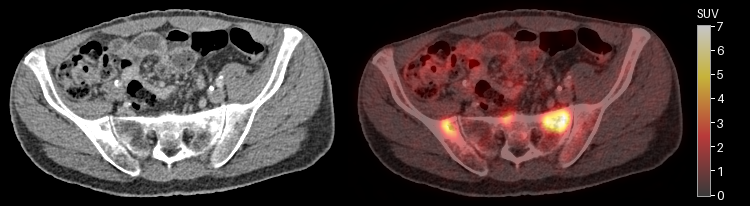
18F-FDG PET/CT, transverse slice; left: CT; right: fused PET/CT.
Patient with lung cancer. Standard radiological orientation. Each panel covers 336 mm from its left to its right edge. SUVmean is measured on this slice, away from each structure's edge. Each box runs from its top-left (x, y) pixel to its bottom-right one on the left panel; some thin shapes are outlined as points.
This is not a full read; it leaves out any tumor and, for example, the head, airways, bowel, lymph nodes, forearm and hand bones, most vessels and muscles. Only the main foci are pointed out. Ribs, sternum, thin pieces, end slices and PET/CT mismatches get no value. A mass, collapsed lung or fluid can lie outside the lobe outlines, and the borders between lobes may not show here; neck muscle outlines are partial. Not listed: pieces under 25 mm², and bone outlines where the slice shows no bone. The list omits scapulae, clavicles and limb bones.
The slice passes through the pelvis.
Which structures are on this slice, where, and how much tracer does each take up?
Left iliac artery at (216, 76) to (223, 85). The right iliac artery is at (114, 80) to (121, 85). The left iliac vein is at (210, 86) to (224, 102). Right iliac vein: (116, 88) to (124, 99). Left paraspinal muscles, (174, 160) to (203, 178), mean SUV 0.5. Right paraspinal muscles (142, 159) to (166, 179): mean SUV 0.6. Left gluteus maximus, (222, 129) to (303, 173), mean SUV 0.5. The right gluteus maximus is at outline (44, 145) (104, 163) (117, 171) (120, 178) (101, 178) (54, 161) (42, 149), mean SUV 0.5. Left gluteus medius outline (308, 54) (315, 57) (320, 69) (320, 92) (314, 107) (297, 121) (279, 125) (266, 135) (248, 141) (251, 128) (267, 106) (295, 87): mean SUV 0.6. The right gluteus medius is at (17, 94) to (93, 152), mean SUV 0.5. Left gluteus minimus, outline (298, 46) (303, 56) (294, 85) (280, 99) (265, 105) (284, 81) (291, 54), mean SUV 0.6. The right gluteus minimus is at (28, 74) to (49, 107). The left iliopsoas muscle is at (222, 40) to (280, 101), mean SUV 0.7. The right iliopsoas muscle is at (57, 83) to (117, 118), mean SUV 0.9. The left pelvic bone is at outline (286, 29) (299, 30) (302, 37) (291, 52) (282, 83) (257, 108) (250, 129) (233, 155) (215, 167) (212, 156) (225, 129) (226, 107) (248, 104) (260, 94) (272, 77), mean SUV 1.3. Right pelvic bone, outline (37, 48) (44, 52) (45, 67) (62, 103) (88, 121) (107, 116) (111, 135) (138, 167) (136, 175) (123, 172) (105, 160) (88, 136) (46, 101) (40, 82) (25, 64) (26, 56), mean SUV 1.1 away from the focus. Sacrum, (109, 107) to (225, 167), mean SUV 1.4 outside the focus.
There is a focus of increased uptake in the sacrum (peak above the display maximum of SUV 7), at (195, 111) to (221, 131). A focus of increased uptake lies in the right pelvic bone, at (95, 121) to (104, 132); SUV up to 5.6 here.